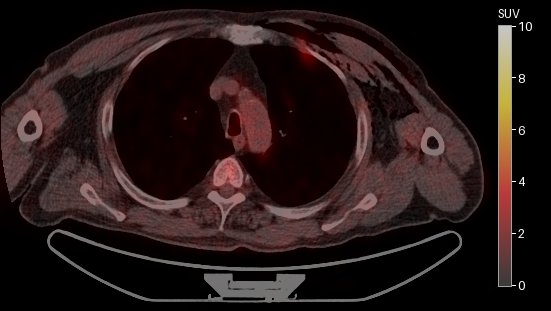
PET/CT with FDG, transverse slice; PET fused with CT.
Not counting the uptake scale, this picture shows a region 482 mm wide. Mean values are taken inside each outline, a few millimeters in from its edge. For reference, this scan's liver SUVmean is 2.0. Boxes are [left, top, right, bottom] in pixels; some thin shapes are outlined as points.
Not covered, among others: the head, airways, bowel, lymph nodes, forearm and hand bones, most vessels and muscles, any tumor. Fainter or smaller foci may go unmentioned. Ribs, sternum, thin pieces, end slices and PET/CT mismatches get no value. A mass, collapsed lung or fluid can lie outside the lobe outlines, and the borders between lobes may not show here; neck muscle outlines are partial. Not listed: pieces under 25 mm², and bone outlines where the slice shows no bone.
The slice passes through the chest.
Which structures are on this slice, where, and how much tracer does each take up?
Lower lobe of the left lung [244, 163, 340, 205]: mean SUV 0.4, well below the liver. Upper lobe of the left lung, [241, 47, 354, 171], mean SUV 0.3, well below the liver. Upper lobe of the right lung [114, 39, 233, 199]: mean SUV 0.4, well below the liver. Aorta, [241, 100, 270, 149], mean SUV 1.6, below the liver. Left paraspinal muscles, [231, 204, 268, 228], mean SUV 0.7. Right paraspinal muscles [184, 201, 219, 226]: mean SUV 0.8. Left humerus [421, 127, 443, 155]: mean SUV 0.6. Right humerus, [18, 110, 41, 141], mean SUV 0.7. Left scapula: outline 368,193 375,196 375,202 371,207 357,208 331,228 323,228 323,225 339,220 348,209 355,207. Right scapula at outline 84,183 89,184 107,206 121,212 124,215 123,218 118,219 105,207 89,201 80,191. The sternum is at [226, 25, 262, 44]. The vertebra is at [214, 158, 242, 186] and outline 212,192 217,193 224,200 237,193 243,195 245,199 235,203 221,223 223,220 221,209 208,197, mean SUV 2.0. Right ribs at [129, 39, 166, 68] and [103, 103, 111, 137] and outline 114,167 132,186 146,195 164,201 188,201 170,208 146,205 121,185. The left ribs are at [311, 52, 345, 80] and [355, 113, 367, 166] and [267, 204, 322, 217].